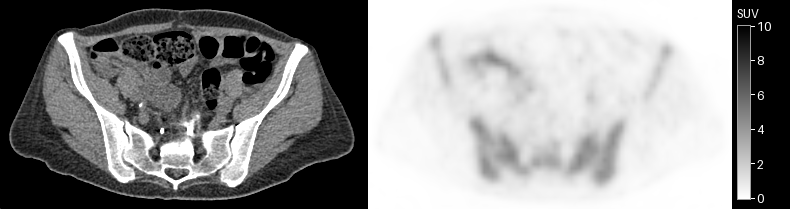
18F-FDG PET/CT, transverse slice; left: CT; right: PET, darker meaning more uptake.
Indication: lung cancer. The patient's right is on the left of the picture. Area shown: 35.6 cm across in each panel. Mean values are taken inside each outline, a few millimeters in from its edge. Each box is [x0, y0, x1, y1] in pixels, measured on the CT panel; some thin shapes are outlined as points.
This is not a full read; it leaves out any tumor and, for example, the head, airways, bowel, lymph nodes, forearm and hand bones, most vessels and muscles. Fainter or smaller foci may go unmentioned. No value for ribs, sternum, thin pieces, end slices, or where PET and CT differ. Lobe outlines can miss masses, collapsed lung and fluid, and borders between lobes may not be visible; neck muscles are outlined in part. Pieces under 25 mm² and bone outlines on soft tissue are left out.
Pelvic level.
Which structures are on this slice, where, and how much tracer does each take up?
The left iliac vein is at [219, 96, 231, 114]. Right iliac vein: [134, 93, 142, 100]. The left deep back muscles are at [186, 181, 204, 189]. Right deep back muscles: [146, 176, 168, 188]. Left gluteus maximus at [254, 144, 288, 168]. The right gluteus maximus is at outline 62,135 70,136 87,147 104,161 104,165 95,165 87,157 75,151 63,140. The left gluteus medius is at outline 311,67 318,76 318,117 307,128 277,141 268,154 252,162 255,141 266,119 294,95, SUVmean about 0.7. The right gluteus medius is at [43, 61, 104, 154], SUVmean about 0.6. Left gluteus minimus at [291, 58, 307, 92]. Right gluteus minimus at outline 60,50 65,53 71,80 82,98 74,94 66,85 58,61. Left iliopsoas, [222, 53, 290, 118], SUVmean about 0.8. Right iliopsoas, [82, 59, 141, 112], SUVmean about 0.9. Left hip bone outline 296,44 307,47 307,51 296,64 284,97 259,122 247,172 241,182 229,186 220,178 231,162 235,127 256,115 276,94: SUVmean about 3.4. The right hip bone is at outline 63,33 73,36 82,77 91,94 122,121 122,131 127,136 124,163 133,170 133,178 127,182 119,180 109,169 102,124 94,106 75,86 68,52 58,41 58,36, SUVmean about 3.2. The sacrum is at [125, 126, 231, 188] and [185, 121, 193, 134], SUVmean about 3.5.
There is increased uptake outside the named organs at [118, 54, 131, 62] (peak SUV 4.6 in this picture).